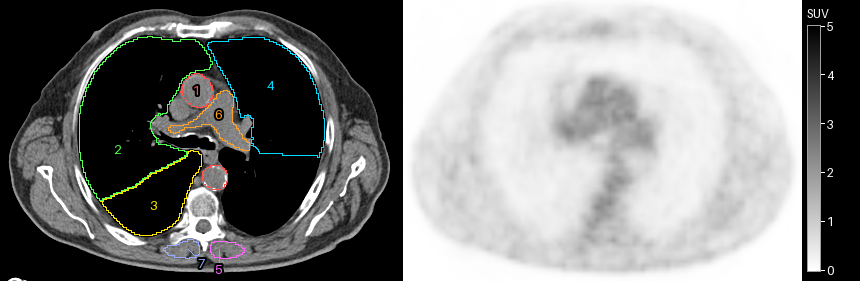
PET/CT with FDG, axial view; left: CT; right: PET, darker meaning more uptake.
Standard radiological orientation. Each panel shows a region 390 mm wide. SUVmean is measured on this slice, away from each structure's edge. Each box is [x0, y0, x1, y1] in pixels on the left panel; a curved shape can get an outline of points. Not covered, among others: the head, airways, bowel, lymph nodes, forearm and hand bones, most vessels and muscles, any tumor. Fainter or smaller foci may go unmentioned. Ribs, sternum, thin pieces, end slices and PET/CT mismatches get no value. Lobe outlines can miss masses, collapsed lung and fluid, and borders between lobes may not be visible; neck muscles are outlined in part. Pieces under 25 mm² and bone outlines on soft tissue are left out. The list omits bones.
Thoracic level.
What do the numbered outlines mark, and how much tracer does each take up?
1: aorta, SUVmean about 1.9
2: right upper lobe, SUVmean about 0.4
3: right lower lobe, SUVmean about 0.4
4: left upper lobe, SUVmean about 0.3
5: left deep back muscles, SUVmean about 1.0
6: pulmonary artery, SUVmean about 1.9
7: right deep back muscles, SUVmean about 1.1
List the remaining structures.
Left lower lobe: [219, 146, 319, 234]; SUVmean about 0.4